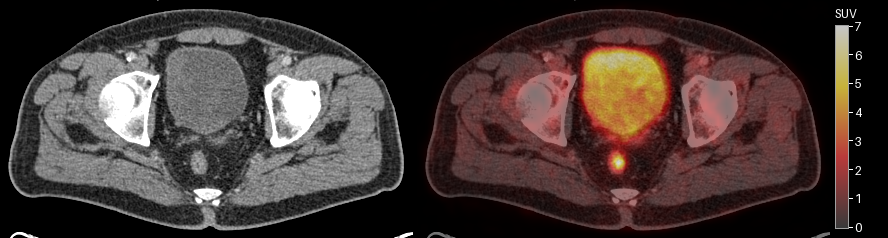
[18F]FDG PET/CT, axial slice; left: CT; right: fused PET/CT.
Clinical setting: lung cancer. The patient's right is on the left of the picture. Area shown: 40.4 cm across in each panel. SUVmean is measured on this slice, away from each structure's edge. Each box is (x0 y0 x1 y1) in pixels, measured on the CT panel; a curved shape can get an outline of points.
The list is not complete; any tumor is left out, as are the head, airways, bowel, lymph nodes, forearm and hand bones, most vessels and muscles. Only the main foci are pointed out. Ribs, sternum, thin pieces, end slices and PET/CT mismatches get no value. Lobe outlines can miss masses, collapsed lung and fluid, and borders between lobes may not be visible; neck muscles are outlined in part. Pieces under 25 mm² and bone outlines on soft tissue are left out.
Pelvic level.
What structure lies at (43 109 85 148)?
Right gluteus medius, SUVmean about 0.7.
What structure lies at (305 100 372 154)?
Left gluteus medius, SUVmean about 0.8.
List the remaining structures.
Right iliopsoas: (83 52 125 73); SUVmean about 0.6
Right gluteus maximus: (40 146 179 204); SUVmean about 0.6
Left gluteus minimus: outline 342,86 347,91 347,104 341,116 312,139 302,142 328,110 334,94; SUVmean about 0.8
Right external iliac or femoral vein: (136 55 149 67)
Left external iliac or femoral artery: (282 55 292 65)
Left iliopsoas: (286 57 337 79); SUVmean about 0.8
Right femur: (98 83 134 117); SUVmean about 0.7
Left gluteus maximus: (237 145 378 204); SUVmean about 0.6
Right ilium and acetabulum: (108 71 158 145); SUVmean about 1.3
Right external iliac or femoral artery: (126 52 135 60)
Left external iliac or femoral vein: (266 60 281 74)
Left ilium and acetabulum: (263 75 319 147); SUVmean about 1.1
Right gluteus minimus: (73 111 113 139); SUVmean about 0.8
Urinary bladder: (166 47 247 131); peak SUV 6.5 in this picture
Sacrum: (194 188 221 204)
Increased uptake in or close to the urinary bladder lies at (170 51 245 100), (212 124 219 133) and (229 90 236 101); brightest of these: peak SUV 6.5 in this picture.
Further areas of uptake in the abdomen or pelvis: (196 156 206 167); peak over SUV 7, where the scale ends.